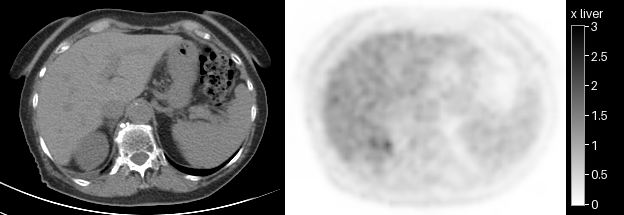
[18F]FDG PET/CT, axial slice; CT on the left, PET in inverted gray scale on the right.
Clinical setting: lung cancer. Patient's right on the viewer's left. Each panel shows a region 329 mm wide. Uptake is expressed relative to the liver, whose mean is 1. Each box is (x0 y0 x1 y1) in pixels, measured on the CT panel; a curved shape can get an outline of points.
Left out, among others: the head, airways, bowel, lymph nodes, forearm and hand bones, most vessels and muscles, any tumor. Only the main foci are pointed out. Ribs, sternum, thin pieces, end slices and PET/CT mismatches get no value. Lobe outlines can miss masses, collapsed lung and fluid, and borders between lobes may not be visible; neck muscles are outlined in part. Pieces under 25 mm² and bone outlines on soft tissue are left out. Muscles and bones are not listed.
Abdominal level.
Anatomy and uptake:
Right adrenal gland: (105 120 116 130)
Right kidney: (74 133 107 169); mean uptake 1.2 times the liver's
Liver: (37 30 183 164); mean uptake on this slice 1.0 times the whole liver's mean
Left lower lobe: (171 162 202 175)
Pancreas: (205 110 209 115)
Spleen: (172 84 248 166); mean uptake 0.6 times the liver's
Stomach: (164 41 197 107); mean uptake 0.6 times the liver's
Aorta: (128 103 152 123); mean uptake 0.7 times the liver's
Inferior vena cava: (102 99 123 118); mean uptake 0.8 times the liver's
Portal and splenic vein: (105 66 113 77)